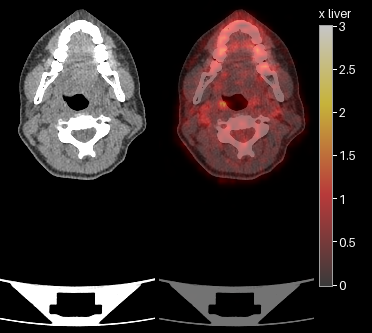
PET/CT with FDG, axial view; left: CT; right: fused PET/CT.
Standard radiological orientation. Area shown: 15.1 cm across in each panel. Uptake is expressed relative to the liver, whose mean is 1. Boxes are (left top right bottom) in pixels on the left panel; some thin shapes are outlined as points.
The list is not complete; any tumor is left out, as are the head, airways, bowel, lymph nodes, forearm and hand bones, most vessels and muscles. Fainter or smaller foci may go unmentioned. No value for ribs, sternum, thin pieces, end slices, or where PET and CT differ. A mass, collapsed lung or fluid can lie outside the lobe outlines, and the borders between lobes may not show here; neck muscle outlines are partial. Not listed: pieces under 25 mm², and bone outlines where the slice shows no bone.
Level of the upper cervical spine.
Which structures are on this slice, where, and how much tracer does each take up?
The cervical vertebra is at (57 116 110 158).